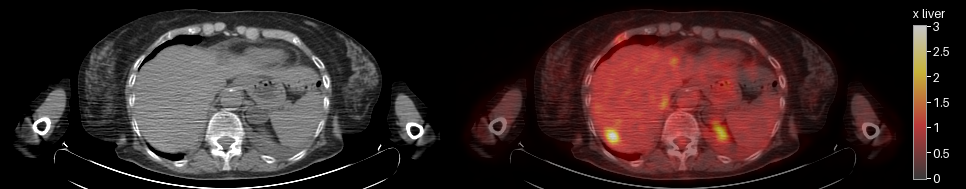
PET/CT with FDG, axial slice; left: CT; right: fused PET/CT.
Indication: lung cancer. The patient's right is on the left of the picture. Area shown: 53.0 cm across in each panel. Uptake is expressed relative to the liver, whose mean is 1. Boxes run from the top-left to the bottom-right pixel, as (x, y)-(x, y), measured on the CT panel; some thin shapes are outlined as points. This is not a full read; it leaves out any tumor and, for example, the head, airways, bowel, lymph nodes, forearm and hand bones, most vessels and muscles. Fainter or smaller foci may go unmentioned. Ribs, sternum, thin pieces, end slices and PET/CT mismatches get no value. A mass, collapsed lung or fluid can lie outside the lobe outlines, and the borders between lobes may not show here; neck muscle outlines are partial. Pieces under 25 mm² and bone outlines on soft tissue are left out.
Lower chest and upper abdomen.
On this slice:
Liver: (135, 46)-(305, 151)
Lower lobe of the right lung: (157, 152)-(183, 160)
Middle lobe of the right lung: outline (183, 35) (186, 37) (188, 35) (197, 35) (201, 38) (200, 41) (192, 45) (184, 42) (171, 43) (144, 60) (161, 44)
Spleen: (270, 92)-(321, 146)
Stomach with its contents: (242, 76)-(288, 110)
Right ventricle: (249, 48)-(279, 62)
Aorta: (220, 89)-(242, 109); about 0.9 x liver
IVC: (207, 85)-(217, 94)
Left paraspinal muscles: (232, 153)-(269, 170); about 0.4 x liver
Right paraspinal muscles: (188, 154)-(222, 171); about 0.5 x liver
Left humerus: (406, 122)-(422, 138); about 0.2 x liver
Right humerus: (33, 117)-(50, 134); about 0.2 x liver
Vertebrae (parts of two levels): (206, 111)-(243, 154) and (217, 150)-(237, 169)
Right ribs: (157, 34)-(169, 43) and (134, 57)-(143, 68) and (129, 75)-(134, 86) and (129, 95)-(133, 105) and (132, 119)-(139, 135) and (147, 149)-(158, 159) and (174, 161)-(186, 165)
Left ribs: (294, 38)-(299, 44) and (313, 57)-(323, 68) and (323, 76)-(329, 87) and (324, 98)-(328, 107) and (315, 121)-(323, 135) and (290, 151)-(305, 160) and (262, 156)-(274, 162)
A focus of increased uptake lies in the lower chest or upper abdomen, left of the midline, at (261, 127)-(269, 137); up to 2.4 x liver.
Further areas of uptake in the abdomen or pelvis: (151, 130)-(161, 141); peak above the display maximum of 3 x liver.